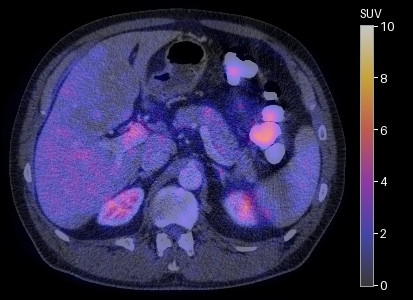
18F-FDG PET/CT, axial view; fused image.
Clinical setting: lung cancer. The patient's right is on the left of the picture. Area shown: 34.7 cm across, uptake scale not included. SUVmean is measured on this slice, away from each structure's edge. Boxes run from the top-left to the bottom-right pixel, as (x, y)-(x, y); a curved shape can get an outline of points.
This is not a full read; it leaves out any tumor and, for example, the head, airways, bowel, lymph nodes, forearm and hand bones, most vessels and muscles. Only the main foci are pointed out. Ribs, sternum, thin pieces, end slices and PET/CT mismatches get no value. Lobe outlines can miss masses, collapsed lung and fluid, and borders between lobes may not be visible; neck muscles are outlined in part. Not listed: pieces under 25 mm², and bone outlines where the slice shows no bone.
Abdominal level.
[{"structure": "left adrenal gland", "location": "(212, 164)-(230, 183)"}, {"structure": "right adrenal gland", "location": "(131, 172)-(151, 181)"}, {"structure": "left kidney", "location": "(223, 192)-(257, 226)"}, {"structure": "right kidney", "location": "(97, 187)-(143, 225)", "uptake": "SUVmean about 3.7"}, {"structure": "liver", "location": "(35, 30)-(179, 228)", "uptake": "SUVmean about 1.9"}, {"structure": "pancreas", "location": "outline (191, 104) (207, 105) (222, 116) (233, 133) (237, 148) (247, 149) (253, 156) (253, 177) (235, 172) (237, 164) (220, 155) (205, 124) (175, 126) (177, 110)", "uptake": "SUVmean about 2.0"}, {"structure": "spleen", "location": "(255, 127)-(319, 226)", "uptake": "SUVmean about 1.6"}, {"structure": "stomach", "location": "(148, 36)-(207, 100)", "uptake": "SUVmean about 0.5"}, {"structure": "aorta", "location": "(178, 165)-(200, 189)", "uptake": "SUVmean about 2.1"}, {"structure": "inferior vena cava", "location": "(140, 150)-(168, 171)", "uptake": "SUVmean about 2.0"}, {"structure": "portal and splenic vein", "location": "(101, 122)-(148, 163) and outline (201, 125) (207, 127) (211, 143) (219, 155) (224, 159) (230, 159) (233, 163) (220, 163) (208, 154) (200, 134)", "uptake": "SUVmean about 2.1 outside the focus"}, {"structure": "left deep back muscles", "location": "(183, 244)-(271, 278)", "uptake": "SUVmean about 0.6"}, {"structure": "right deep back muscles", "location": "(71, 246)-(167, 277)", "uptake": "SUVmean about 0.6"}, {"structure": "vertebrae (parts of two levels)", "location": "(155, 188)-(196, 228) and (157, 233)-(165, 255) and (181, 233)-(193, 255) and (161, 238)-(170, 248) and (178, 238)-(187, 248) and (169, 262)-(176, 269)"}, {"structure": "right ribs", "location": "(24, 162)-(30, 180) and (55, 230)-(68, 240) and (115, 238)-(133, 249)"}, {"structure": "left ribs", "location": "(318, 125)-(325, 138) and (320, 184)-(327, 200) and (285, 230)-(296, 240) and (238, 247)-(256, 251)"}]
On PET there is increased uptake at (241, 195)-(251, 216), in or next to the left kidney (peak SUV 5.3 in this picture). Increased uptake in or close to the right kidney lies at (108, 201)-(125, 215) and (123, 197)-(131, 202); brightest of these: peak SUV 5.0 in this picture.
A focus of increased uptake lies in the portal and splenic vein, at (130, 128)-(138, 136); peak SUV 4.7 in this picture.
There is also increased uptake at (252, 113)-(274, 144) (peak SUV 5.9 in this picture), outside the named organs.